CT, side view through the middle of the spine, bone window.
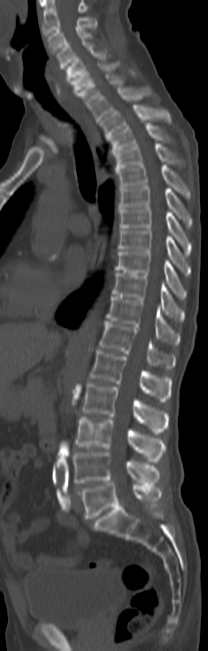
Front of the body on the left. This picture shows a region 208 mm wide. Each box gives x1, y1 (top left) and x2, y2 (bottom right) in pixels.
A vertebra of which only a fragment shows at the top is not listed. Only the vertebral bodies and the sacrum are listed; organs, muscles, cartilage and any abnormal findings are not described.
Vertebral levels from the top down:
C2: x1=42 y1=0 x2=59 y2=35 (only partly shown)
C3: x1=50 y1=33 x2=64 y2=49
C4: x1=58 y1=48 x2=73 y2=64
C5: x1=67 y1=61 x2=83 y2=77
C6: x1=72 y1=72 x2=90 y2=89
C7: x1=81 y1=86 x2=98 y2=101
T1: x1=92 y1=99 x2=110 y2=118
T2: x1=102 y1=114 x2=123 y2=132
T3: x1=111 y1=131 x2=134 y2=149
T4: x1=116 y1=148 x2=142 y2=167
T5: x1=120 y1=168 x2=147 y2=185
T6: x1=121 y1=189 x2=149 y2=206
T7: x1=121 y1=210 x2=150 y2=227
T8: x1=120 y1=231 x2=150 y2=249
T9: x1=118 y1=252 x2=149 y2=272
T10: x1=115 y1=274 x2=146 y2=297
T11: x1=110 y1=299 x2=142 y2=323
T12: x1=102 y1=324 x2=136 y2=350
L1: x1=92 y1=351 x2=125 y2=380
L2: x1=84 y1=384 x2=117 y2=413
L3: x1=77 y1=418 x2=111 y2=446
L4: x1=73 y1=453 x2=110 y2=482
L5: x1=83 y1=483 x2=116 y2=516
Sacrum and coccyx: x1=93 y1=504 x2=182 y2=641